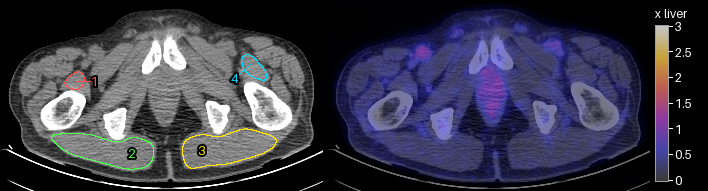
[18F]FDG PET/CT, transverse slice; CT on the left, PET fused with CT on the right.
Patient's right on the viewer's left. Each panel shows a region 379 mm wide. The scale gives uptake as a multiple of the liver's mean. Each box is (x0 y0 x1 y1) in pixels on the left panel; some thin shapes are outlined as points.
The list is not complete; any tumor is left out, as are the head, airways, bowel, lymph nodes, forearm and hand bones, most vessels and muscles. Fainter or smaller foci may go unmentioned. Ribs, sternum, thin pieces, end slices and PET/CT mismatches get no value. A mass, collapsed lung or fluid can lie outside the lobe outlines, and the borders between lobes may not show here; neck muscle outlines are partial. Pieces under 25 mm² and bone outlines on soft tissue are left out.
Pelvis.
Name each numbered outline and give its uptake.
1: right iliopsoas muscle, about 0.3 x liver
2: right gluteus maximus, about 0.3 x liver
3: left gluteus maximus, about 0.2 x liver
4: left iliopsoas muscle, about 0.2 x liver
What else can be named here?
Left ischium: (206 101 228 133); about 0.4 x liver
Left pubis: (164 34 185 69); about 0.5 x liver
Right ischium: (104 108 125 139); about 0.6 x liver
Right body of the pubic bone: (142 40 161 73); about 0.4 x liver
Left femur: (244 81 291 130); about 0.1 x liver
Right femur: (41 90 85 130); about 0.2 x liver